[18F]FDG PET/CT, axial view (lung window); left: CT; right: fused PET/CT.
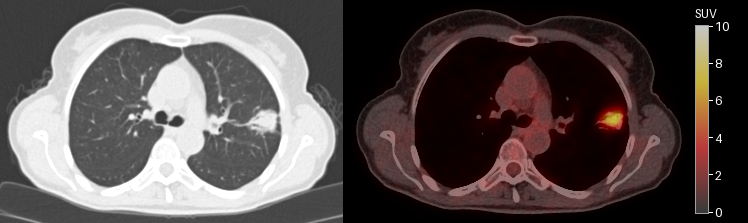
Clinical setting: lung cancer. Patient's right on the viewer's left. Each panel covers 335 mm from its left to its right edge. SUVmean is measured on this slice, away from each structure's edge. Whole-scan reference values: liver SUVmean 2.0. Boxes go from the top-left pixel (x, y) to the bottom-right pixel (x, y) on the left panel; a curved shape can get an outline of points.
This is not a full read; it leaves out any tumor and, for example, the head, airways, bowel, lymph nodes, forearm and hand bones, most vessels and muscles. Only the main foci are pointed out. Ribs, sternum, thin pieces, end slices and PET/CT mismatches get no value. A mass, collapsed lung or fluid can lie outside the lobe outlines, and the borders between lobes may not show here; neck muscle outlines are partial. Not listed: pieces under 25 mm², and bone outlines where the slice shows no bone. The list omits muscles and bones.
The slice passes through the chest.
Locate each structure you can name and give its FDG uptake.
[{"structure": "left lower lobe", "location": "(187, 155) to (265, 189)", "uptake": "SUVmean about 0.5, well below the liver"}, {"structure": "right lower lobe", "location": "outline (162, 129) (143, 168) (126, 182) (101, 186) (82, 174) (81, 170) (100, 169) (123, 161)", "uptake": "SUVmean about 0.5, well below the liver"}, {"structure": "left upper lobe", "location": "(184, 42) to (280, 166)", "uptake": "SUVmean about 0.4, well below the liver"}, {"structure": "right upper lobe", "location": "(68, 38) to (180, 169)", "uptake": "SUVmean about 0.4, well below the liver"}, {"structure": "aorta", "location": "(158, 66) to (189, 98) and (176, 127) to (203, 154)", "uptake": "SUVmean about 1.5, below the liver"}, {"structure": "pulmonary artery", "location": "(187, 96) to (206, 126)"}]
There is a focus of increased uptake in the left lung field, in or next to the left upper lobe (peak SUV 7.5 in this picture), at (252, 107) to (277, 128).